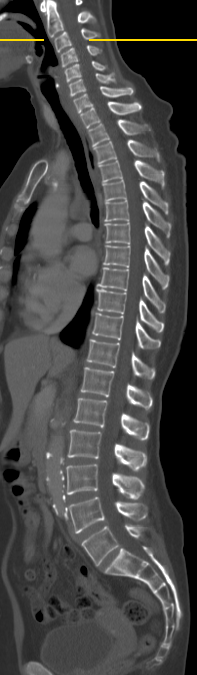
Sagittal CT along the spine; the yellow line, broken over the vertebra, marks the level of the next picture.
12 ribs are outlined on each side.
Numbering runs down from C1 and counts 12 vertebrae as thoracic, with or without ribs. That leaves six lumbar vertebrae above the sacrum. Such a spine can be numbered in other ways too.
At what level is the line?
The line crosses the C3 vertebral body.
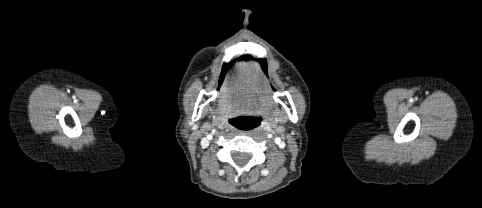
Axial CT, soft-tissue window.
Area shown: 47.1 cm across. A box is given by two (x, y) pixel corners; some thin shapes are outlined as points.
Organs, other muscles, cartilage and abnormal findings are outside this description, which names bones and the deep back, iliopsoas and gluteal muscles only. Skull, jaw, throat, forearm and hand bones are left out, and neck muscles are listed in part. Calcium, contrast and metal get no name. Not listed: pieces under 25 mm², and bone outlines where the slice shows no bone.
Structures:
C3 vertebra: (217, 136)-(264, 181)
Left humerus: (394, 112)-(420, 142)
Right humerus: (56, 105)-(81, 137)